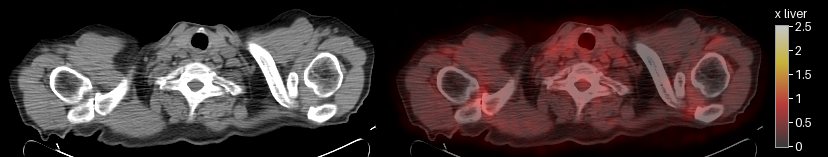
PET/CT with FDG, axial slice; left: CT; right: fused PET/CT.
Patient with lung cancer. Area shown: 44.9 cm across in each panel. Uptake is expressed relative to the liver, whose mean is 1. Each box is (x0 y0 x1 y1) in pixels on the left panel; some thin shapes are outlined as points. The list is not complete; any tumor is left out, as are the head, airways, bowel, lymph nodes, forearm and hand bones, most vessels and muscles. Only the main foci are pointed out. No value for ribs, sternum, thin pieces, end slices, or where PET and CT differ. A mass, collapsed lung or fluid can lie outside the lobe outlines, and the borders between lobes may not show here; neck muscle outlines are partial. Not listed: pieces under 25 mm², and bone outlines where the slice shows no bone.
The slice passes through the thoracic inlet.
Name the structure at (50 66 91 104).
Right humerus, mean uptake 0.2 times the liver's.
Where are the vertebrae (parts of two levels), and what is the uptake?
At (188 63 208 70) and outline 186,69 192,74 207,73 210,82 225,90 225,93 205,97 191,114 190,105 180,90 160,88 166,81 177,80; mean uptake 0.4 times the liver's.
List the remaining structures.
Left rib: (217 77 241 94)
Left clavicle: outline 252,44 268,54 287,93 294,99 306,102 288,107 277,100 251,49; mean uptake 0.2 times the liver's
Left deep back muscles: (198 100 225 122); mean uptake 0.3 times the liver's
Left scapula: outline 293,73 297,77 296,90 300,96 307,94 319,105 330,103 336,106 329,117 321,121 310,118 312,103 294,98 288,93 286,85; mean uptake 0.2 times the liver's
Right rib: (157 72 176 84)
Right clavicle: (94 82 124 113); mean uptake 0.5 times the liver's
Left humerus: (304 52 342 97); mean uptake 0.1 times the liver's
Right deep back muscles: (162 93 185 117); mean uptake 0.3 times the liver's
Right thyroid lobe: (179 36 188 48)
Right scapula: (69 92 93 121); mean uptake 0.4 times the liver's
Left thyroid lobe: (210 38 216 53)